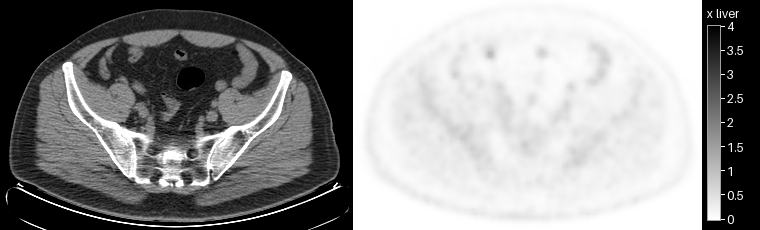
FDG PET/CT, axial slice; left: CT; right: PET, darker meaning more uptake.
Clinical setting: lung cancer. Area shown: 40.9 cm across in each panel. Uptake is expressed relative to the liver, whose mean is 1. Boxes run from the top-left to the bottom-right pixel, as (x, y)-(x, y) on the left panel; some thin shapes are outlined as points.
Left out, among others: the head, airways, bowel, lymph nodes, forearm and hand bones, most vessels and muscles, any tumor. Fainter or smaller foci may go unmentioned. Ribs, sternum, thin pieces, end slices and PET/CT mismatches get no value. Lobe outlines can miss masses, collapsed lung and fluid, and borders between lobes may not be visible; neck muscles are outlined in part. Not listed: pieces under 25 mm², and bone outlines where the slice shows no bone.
The slice passes through the pelvis.
| Structure | Location | Uptake |
|---|---|---|
| left iliac artery | (211, 100)-(216, 107) | - |
| right iliac artery | (134, 104)-(143, 109) | - |
| left iliac vein | (206, 110)-(217, 122) | - |
| right iliac vein | (139, 107)-(148, 117) | - |
| right deep back muscles | (144, 182)-(162, 190) | - |
| left gluteus maximus | (208, 154)-(307, 201) | mean uptake 0.2 times the liver's |
| right gluteus maximus | (38, 145)-(135, 200) | mean uptake 0.2 times the liver's |
| left gluteus medius | outline (300, 87) (305, 90) (308, 100) (306, 140) (295, 148) (269, 158) (241, 164) (245, 156) (289, 120) (295, 94) | mean uptake 0.3 times the liver's |
| right gluteus medius | outline (45, 81) (51, 85) (61, 117) (75, 131) (101, 148) (106, 155) (103, 159) (94, 159) (73, 149) (49, 143) (40, 136) (37, 124) (38, 107) (41, 85) | mean uptake 0.3 times the liver's |
| left gluteus minimus | outline (291, 82) (295, 84) (295, 91) (286, 120) (273, 133) (256, 141) (256, 137) (280, 114) | - |
| right gluteus minimus | outline (57, 75) (62, 78) (69, 107) (89, 129) (92, 137) (73, 126) (60, 111) (53, 91) (53, 80) | mean uptake 0.3 times the liver's |
| left iliopsoas | (217, 75)-(280, 125) | mean uptake 0.2 times the liver's |
| right iliopsoas | (76, 75)-(133, 121) | mean uptake 0.3 times the liver's |
| left ilium | outline (283, 71) (290, 73) (291, 79) (279, 115) (215, 179) (210, 160) (223, 140) (223, 133) (230, 127) (251, 122) (267, 107) (280, 85) | mean uptake 0.5 times the liver's |
| right ilium | outline (67, 62) (71, 63) (73, 79) (85, 103) (98, 115) (116, 123) (122, 129) (121, 134) (133, 152) (131, 170) (127, 175) (114, 162) (94, 131) (71, 109) (62, 69) | mean uptake 0.6 times the liver's |
| sacrum | (122, 130)-(222, 186) | mean uptake 0.3 times the liver's |